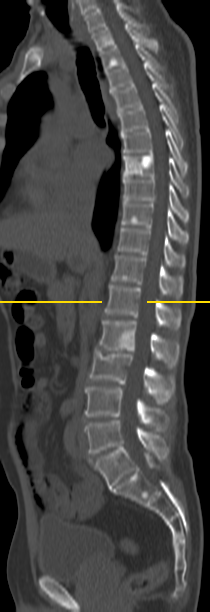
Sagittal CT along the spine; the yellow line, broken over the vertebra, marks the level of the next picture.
The line runs through the body of L1.
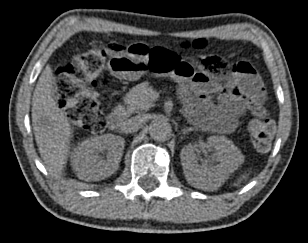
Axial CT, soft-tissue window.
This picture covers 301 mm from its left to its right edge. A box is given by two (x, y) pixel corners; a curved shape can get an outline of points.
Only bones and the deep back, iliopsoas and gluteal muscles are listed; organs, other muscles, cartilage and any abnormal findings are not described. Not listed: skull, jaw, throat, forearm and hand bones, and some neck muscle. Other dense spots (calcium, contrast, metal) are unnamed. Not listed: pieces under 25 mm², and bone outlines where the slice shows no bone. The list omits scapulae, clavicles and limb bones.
Labeled structures:
- L1: (115, 144)-(182, 199)
- Left rib 9: (277, 86)-(282, 101)
- Left rib 10: (274, 138)-(279, 154)
- Left rib 11: (240, 182)-(255, 193)
- Left rib 12: (193, 192)-(205, 198)
- Right rib 9: (31, 62)-(39, 81)
- Right rib 10: (25, 114)-(28, 131)
- Right rib 11: (36, 160)-(45, 173)
- Right rib 12: (80, 191)-(98, 196)
- Left paraspinal muscles: (153, 197)-(225, 221)
- Right paraspinal muscles: (63, 194)-(142, 218)